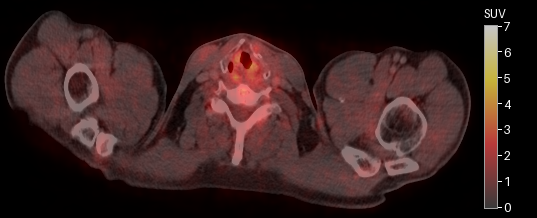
[18F]FDG PET/CT, axial slice; PET fused with CT.
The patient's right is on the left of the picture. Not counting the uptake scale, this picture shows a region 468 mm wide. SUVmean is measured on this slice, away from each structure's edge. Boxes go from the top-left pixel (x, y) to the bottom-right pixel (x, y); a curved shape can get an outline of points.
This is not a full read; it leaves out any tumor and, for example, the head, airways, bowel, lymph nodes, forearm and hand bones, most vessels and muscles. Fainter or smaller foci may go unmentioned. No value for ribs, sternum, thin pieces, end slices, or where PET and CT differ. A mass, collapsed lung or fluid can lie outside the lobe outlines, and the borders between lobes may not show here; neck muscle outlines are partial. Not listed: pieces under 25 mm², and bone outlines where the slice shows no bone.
Lower neck.
Outlined structures:
Left deep back muscles (part): (246, 130) to (273, 161); SUVmean about 0.9
Right deep back muscles (part): (198, 123) to (228, 153); SUVmean about 0.8
Left clavicle: (342, 148) to (380, 176); SUVmean about 0.7
Right clavicle: (96, 133) to (116, 155); SUVmean about 1.1
Left humerus: (375, 96) to (426, 156); SUVmean about 0.5
Right humerus: (64, 62) to (97, 111); SUVmean about 0.6
Left scapula: (384, 153) to (417, 174); SUVmean about 0.6
Right scapula: (72, 117) to (98, 146); SUVmean about 0.5
Cervical vertebrae (parts of two levels): (215, 80) to (270, 104) and outline (212, 99) (222, 100) (231, 116) (240, 123) (268, 103) (276, 103) (280, 108) (279, 112) (258, 119) (245, 131) (242, 155) (236, 164) (232, 157) (237, 128) (232, 126) (227, 112) (218, 112) (212, 107); SUVmean about 2.2